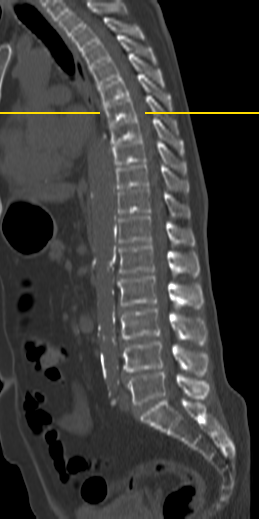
Sagittal CT along the spine; the yellow line, broken over the vertebra, marks the level of the next picture.
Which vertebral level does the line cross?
Level: T7.
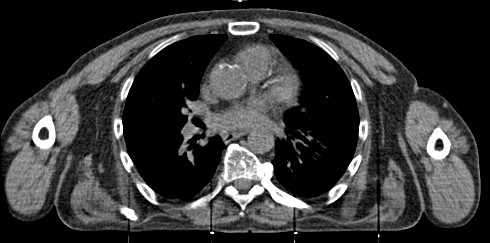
Transverse CT slice, soft-tissue window.
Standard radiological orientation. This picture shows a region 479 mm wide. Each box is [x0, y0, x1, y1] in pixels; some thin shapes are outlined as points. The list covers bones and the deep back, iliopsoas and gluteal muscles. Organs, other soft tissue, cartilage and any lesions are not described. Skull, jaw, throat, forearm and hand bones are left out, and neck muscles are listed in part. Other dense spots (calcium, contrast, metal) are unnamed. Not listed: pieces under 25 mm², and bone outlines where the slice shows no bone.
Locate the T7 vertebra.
At [224, 144, 262, 181] and [226, 190, 262, 207].
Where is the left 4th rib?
At [351, 79, 360, 100].
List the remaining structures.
Right 4th rib: [121, 78, 133, 100]
Left 7th rib: [326, 185, 345, 203]
Left 8th rib: outline 265,175 271,175 270,181 275,187 305,206 297,207 276,201 261,183
Part of T8: [249, 185, 262, 192] and [226, 187, 234, 190]
Right humerus: [33, 115, 54, 149]
Left 6th rib: [348, 156, 360, 175]
Left 5th rib: [358, 121, 367, 140]
Left humerus: [427, 127, 449, 159]
Left deep back muscles: [249, 201, 290, 220]
Right deep back muscles: [197, 201, 236, 220]
Right 3rd rib: [149, 36, 176, 56]
Right 7th rib: [138, 184, 157, 204]
Right 8th rib: [189, 179, 223, 207]
Right 5th rib: [115, 119, 122, 138]
Sternum: [228, 22, 258, 34]
Right scapula: [122, 208, 136, 218]
Left 3rd rib: [315, 39, 337, 60]
Right 6th rib: [121, 151, 131, 172]